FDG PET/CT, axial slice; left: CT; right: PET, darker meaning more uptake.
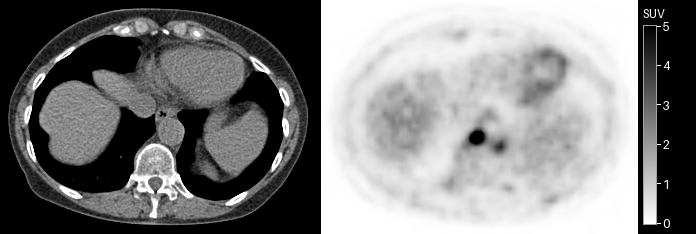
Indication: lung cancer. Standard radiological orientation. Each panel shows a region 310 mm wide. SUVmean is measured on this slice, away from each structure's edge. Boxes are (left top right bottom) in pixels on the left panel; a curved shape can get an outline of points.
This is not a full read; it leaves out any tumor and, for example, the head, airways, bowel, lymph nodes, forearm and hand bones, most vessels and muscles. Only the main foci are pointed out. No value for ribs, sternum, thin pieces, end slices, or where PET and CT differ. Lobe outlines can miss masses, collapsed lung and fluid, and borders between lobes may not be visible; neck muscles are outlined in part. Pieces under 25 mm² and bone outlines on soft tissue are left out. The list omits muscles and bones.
Lower chest and upper abdomen.
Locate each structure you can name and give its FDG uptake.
Structures:
Liver: (39 81 116 160) and (96 72 133 100); SUVmean about 1.8
Left lower lobe: outline 257,72 269,78 283,103 280,145 269,168 249,188 226,199 208,199 191,193 177,170 177,154 185,137 185,126 177,115 210,112 204,121 203,133 196,140 190,170 219,183 229,181 261,154 268,139 268,115 260,105 252,100 230,105 248,78; SUVmean about 0.7 away from the focus, well below the liver
Right lower lobe: outline 57,71 89,72 93,81 63,80 47,92 39,107 36,120 47,135 47,151 60,163 82,166 95,161 107,150 116,134 122,109 140,120 153,117 155,130 136,149 132,171 119,188 76,190 54,179 40,165 31,140 31,112 40,84 48,74; SUVmean about 0.6, well below the liver
Right middle lobe: (50 35 138 73); SUVmean about 0.3, well below the liver
Spleen: (205 111 264 170); SUVmean about 1.6, similar to the liver
Stomach: (210 117 223 128)
Myocardium: (188 52 246 105)
Right atrium: (148 78 156 88)
Left ventricle: (208 57 239 90); SUVmean about 1.8, similar to the liver
Right ventricle: (156 47 219 88); SUVmean about 1.2, below the liver
Aorta: (157 118 184 145); SUVmean about 1.3, below the liver
Inferior vena cava: (127 94 155 117); SUVmean about 1.1, below the liver
Focal uptake in the chest, near the midline, next to the right lower lobe and the aorta, at (144 130 163 146): peak over SUV 5, where the scale ends. A focus of increased uptake lies at the edge of the left lower lobe, at (173 144 185 153); peak SUV 4.2 in this picture.